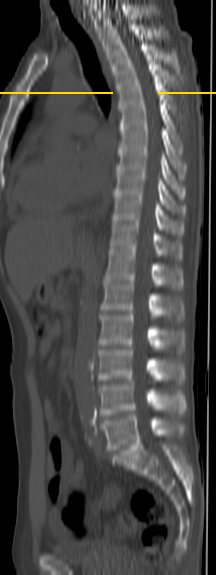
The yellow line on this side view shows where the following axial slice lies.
The slice is at T5.
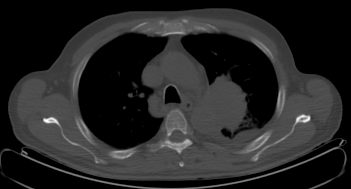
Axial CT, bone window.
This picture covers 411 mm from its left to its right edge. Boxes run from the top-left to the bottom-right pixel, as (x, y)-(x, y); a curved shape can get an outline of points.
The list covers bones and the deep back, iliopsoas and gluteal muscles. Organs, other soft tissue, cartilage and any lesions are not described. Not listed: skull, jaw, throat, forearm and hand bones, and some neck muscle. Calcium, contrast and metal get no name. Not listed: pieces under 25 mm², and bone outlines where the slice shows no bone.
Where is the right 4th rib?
At (76, 119)-(93, 144).
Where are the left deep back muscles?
At (184, 147)-(211, 164).
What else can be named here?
Sternum: (159, 19)-(186, 35)
T5 vertebra: (165, 109)-(187, 135) and (151, 140)-(191, 153)
Right 3rd rib: (72, 56)-(88, 93)
Left 5th rib: (241, 132)-(270, 152)
Left 3rd rib: (252, 38)-(273, 59)
Right 5th rib: (111, 149)-(135, 158)
Left scapula: outline (301, 114) (308, 115) (309, 120) (297, 123) (287, 136) (265, 148) (256, 159) (252, 158) (263, 147) (289, 133) (297, 116)
Right deep back muscles: (147, 149)-(176, 167)
Left 4th rib: (276, 88)-(284, 115)
Right scapula: outline (52, 116) (57, 119) (62, 132) (69, 140) (86, 148) (103, 161) (95, 161) (93, 155) (86, 149) (69, 142) (55, 123) (44, 122) (43, 118)